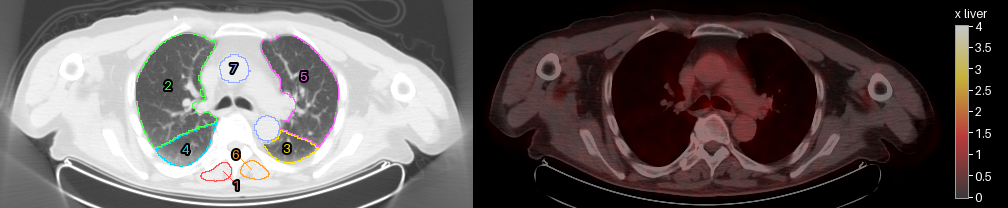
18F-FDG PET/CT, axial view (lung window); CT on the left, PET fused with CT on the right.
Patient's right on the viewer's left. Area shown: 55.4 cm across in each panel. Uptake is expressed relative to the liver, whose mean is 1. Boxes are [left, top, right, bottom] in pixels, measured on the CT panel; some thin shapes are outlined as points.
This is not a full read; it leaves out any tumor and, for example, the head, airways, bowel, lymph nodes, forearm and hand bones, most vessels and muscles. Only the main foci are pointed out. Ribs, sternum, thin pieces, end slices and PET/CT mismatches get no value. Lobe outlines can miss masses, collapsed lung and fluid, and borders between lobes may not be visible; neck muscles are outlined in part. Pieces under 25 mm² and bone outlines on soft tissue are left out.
The slice passes through the chest.
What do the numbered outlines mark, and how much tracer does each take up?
1: right deep back muscles, mean uptake 0.3 times the liver's
2: right upper lobe, mean uptake 0.3 times the liver's
3: left lower lobe, mean uptake 0.3 times the liver's
4: right lower lobe, mean uptake 0.4 times the liver's
5: left upper lobe, mean uptake 0.2 times the liver's
6: left deep back muscles, mean uptake 0.3 times the liver's
7: aorta, mean uptake 0.7 times the liver's
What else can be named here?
Pulmonary artery: [249, 77, 280, 113]; mean uptake 0.7 times the liver's
Left humerus: [392, 73, 414, 100]; mean uptake 0.2 times the liver's
Right humerus: [60, 53, 83, 79]; mean uptake 0.2 times the liver's
Left scapula: outline 355,134 360,134 361,139 354,151 339,157 320,175 315,176 316,171 343,151
Right scapula: outline 107,129 114,134 127,160 137,170 144,172 146,177 140,176 122,156 112,152 104,135 104,131
Sternum: [216, 24, 263, 36]
Vertebrae (parts of two levels): [221, 115, 251, 143] and outline 225,142 225,148 230,156 224,157 214,166 206,169 205,167 207,164 220,151 and [238, 148, 249, 155] and [228, 152, 250, 174]; mean uptake 0.5 times the liver's
Right ribs: [162, 28, 181, 39] and [128, 74, 134, 102] and [131, 116, 140, 134] and outline 215,135 219,143 218,150 195,171 181,176 170,176 159,169 161,163 180,168 200,160 212,146 and [140, 140, 152, 156]
Left ribs: [295, 32, 316, 49] and [338, 74, 345, 99] and [335, 107, 343, 132] and [313, 140, 332, 162] and outline 252,142 273,160 293,167 295,170 283,171 267,167 251,148